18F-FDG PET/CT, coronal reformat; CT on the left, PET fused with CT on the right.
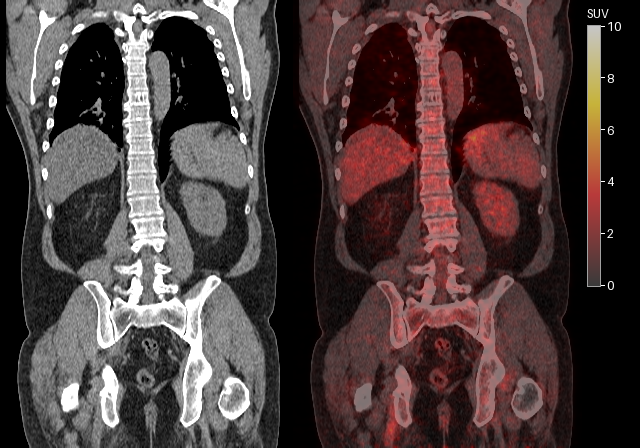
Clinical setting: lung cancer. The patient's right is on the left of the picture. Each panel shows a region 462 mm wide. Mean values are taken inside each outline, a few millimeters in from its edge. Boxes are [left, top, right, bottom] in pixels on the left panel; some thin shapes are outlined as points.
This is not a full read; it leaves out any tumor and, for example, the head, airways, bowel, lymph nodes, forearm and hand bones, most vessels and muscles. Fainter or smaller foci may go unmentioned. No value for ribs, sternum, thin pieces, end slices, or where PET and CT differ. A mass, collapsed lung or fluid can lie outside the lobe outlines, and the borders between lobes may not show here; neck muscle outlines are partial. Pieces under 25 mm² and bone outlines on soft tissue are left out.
The plane lies in the back part of the trunk.
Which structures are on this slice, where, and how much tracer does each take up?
Outlined structures:
Left kidney: [180, 182, 225, 235]; mean SUV 2.2, similar to the liver
Liver: [47, 126, 117, 203]; mean SUV 2.5
Lower lobe of the left lung: [152, 30, 237, 181]; mean SUV 0.6, well below the liver
Lower lobe of the right lung: [49, 39, 123, 145] and [95, 122, 98, 125]; mean SUV 0.8, well below the liver
Upper lobe of the left lung: [159, 17, 207, 40]; mean SUV 0.5, well below the liver
Upper lobe of the right lung: outline 94,24 99,26 103,24 111,32 111,40 118,51 120,59 110,61 107,49 101,42 91,36 90,38 80,38 78,40 82,32; mean SUV 0.9, well below the liver
Spleen: [171, 124, 247, 186]; mean SUV 2.0, below the liver
Aorta: [149, 51, 170, 119]; mean SUV 1.7, below the liver
Left paraspinal muscles: [143, 0, 160, 10]; mean SUV 1.1
Right paraspinal muscles: [112, 0, 132, 14]; mean SUV 0.9
Right gluteus maximus: [33, 328, 54, 400] and [46, 403, 61, 426] and [65, 433, 76, 447]; mean SUV 0.7
Left gluteus medius: [204, 285, 261, 380]; mean SUV 0.8
Right gluteus medius: [53, 285, 95, 370]; mean SUV 0.8
Left gluteus minimus: [210, 354, 227, 372]; mean SUV 0.8
Left psoas muscle: [163, 202, 190, 271]; mean SUV 1.0
Left iliacus muscle: [190, 287, 195, 293]
Right psoas muscle: [107, 206, 126, 256]; mean SUV 0.8
Left pelvic bone: [180, 276, 219, 426]; mean SUV 1.4
Right iliac bone: [84, 281, 114, 348]; mean SUV 1.7
Right pelvic bone: [99, 366, 118, 426]; mean SUV 1.4
Sacrum: [110, 296, 186, 340]; mean SUV 1.9
Left femur: [218, 377, 248, 419]; mean SUV 0.6
Right femur: [61, 382, 78, 410]; mean SUV 0.5
Left scapula: outline 204,0 237,0 233,7 233,25 242,52 243,65 248,73 250,88 248,98 243,95 240,60 230,22 215,8 205,5; mean SUV 1.2
Right scapula: outline 40,9 44,9 48,17 53,17 53,21 43,30 37,45 35,74 32,82 34,102 30,102 30,82 34,51 40,33; mean SUV 0.9
Vertebrae (parts of 17 levels): [133, 4, 144, 14] and [141, 9, 160, 23] and [115, 11, 134, 27] and [124, 26, 147, 46] and [126, 47, 145, 61] and [127, 62, 145, 74] and [127, 77, 146, 91] and [124, 92, 148, 106] and [124, 107, 150, 121] and [124, 122, 151, 138] and [127, 139, 153, 153] and [127, 156, 154, 173] and [127, 174, 158, 194] and [127, 195, 162, 216] and [131, 217, 165, 237] and [130, 238, 163, 252] and [115, 259, 142, 276] and [154, 262, 170, 273] and [153, 276, 177, 291] and outline 132,277 134,277 134,280 135,281 135,282 136,283 137,283 137,284 138,285 140,285 140,286 141,287 142,287 142,290 141,290 140,291 140,293 139,293 138,294 137,297 136,297 136,296 135,295 134,295 134,294 132,291 127,291 126,292 126,293 123,293 123,292 122,291 118,291 117,290 115,290 115,285 116,285 116,286 117,287 119,287 119,288 121,291 123,291 124,292 126,292 127,291 128,291 130,288 130,285 131,284 131,279 132,278; mean SUV 2.4
Right ribs: [73, 24, 83, 35] and [115, 28, 123, 35] and [123, 43, 126, 51] and [60, 45, 67, 53] and [123, 58, 125, 63] and [55, 60, 62, 68] and [52, 77, 58, 85] and [49, 96, 55, 106] and [47, 118, 52, 128] and [43, 141, 48, 151] and [42, 169, 47, 179] and [47, 204, 50, 216]
Left ribs: [159, 11, 196, 18] and [205, 26, 213, 35] and [148, 30, 151, 38] and [214, 39, 219, 48] and [216, 52, 223, 61] and [221, 67, 227, 76] and [227, 84, 233, 93] and [230, 107, 236, 117] and [240, 133, 245, 143] and [248, 165, 251, 175] and [244, 204, 248, 213]